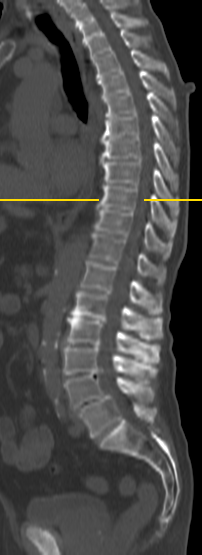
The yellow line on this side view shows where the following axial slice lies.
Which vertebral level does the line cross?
The line crosses the T10 vertebral body.
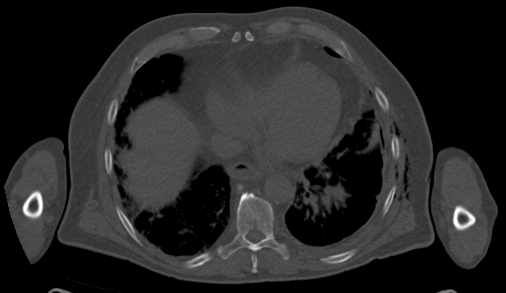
CT, axial slice, bone window.
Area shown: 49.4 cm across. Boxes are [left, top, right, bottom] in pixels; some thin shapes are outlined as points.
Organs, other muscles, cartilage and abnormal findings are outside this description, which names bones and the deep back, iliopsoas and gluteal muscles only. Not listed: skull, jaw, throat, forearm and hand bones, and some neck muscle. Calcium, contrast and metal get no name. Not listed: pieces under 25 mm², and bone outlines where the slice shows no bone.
Structures:
Part of T9: [251, 254, 256, 272]
T10: [220, 194, 288, 259]
Left rib 6: [337, 43, 351, 61]
Left rib 7: [375, 89, 388, 110]
Left rib 8: [392, 136, 397, 159]
Left rib 9: [383, 186, 394, 216]
Left rib 10: [320, 251, 354, 262]
Right rib 6: [131, 50, 148, 73]
Right rib 7: [107, 100, 117, 124]
Right rib 8: [104, 149, 111, 175]
Right rib 9: [117, 208, 142, 245]
Right rib 10: [186, 253, 212, 267]
Sternum: [245, 32, 252, 39] and [233, 33, 239, 40]
Left humerus: [452, 205, 475, 231]
Right humerus: [22, 190, 43, 220]
Left paraspinal muscles: [260, 251, 308, 272]
Right paraspinal muscles: [211, 251, 250, 272]